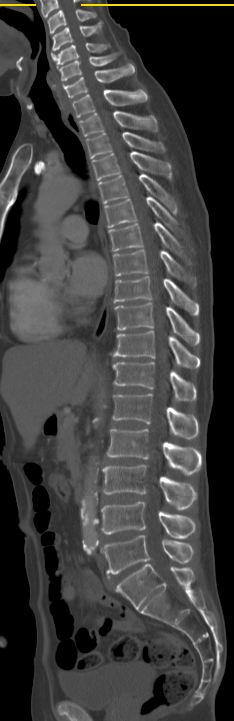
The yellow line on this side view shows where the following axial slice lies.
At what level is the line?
Level: C2.
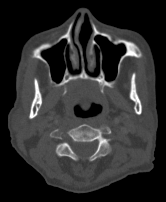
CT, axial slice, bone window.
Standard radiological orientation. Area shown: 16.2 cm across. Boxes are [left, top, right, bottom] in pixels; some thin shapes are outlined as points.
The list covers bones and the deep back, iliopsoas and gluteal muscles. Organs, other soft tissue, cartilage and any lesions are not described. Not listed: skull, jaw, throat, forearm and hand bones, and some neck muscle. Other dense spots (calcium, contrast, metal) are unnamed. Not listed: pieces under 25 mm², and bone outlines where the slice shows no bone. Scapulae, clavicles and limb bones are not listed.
The C2 vertebra is at [69, 124, 110, 160] and [57, 144, 76, 158] and [49, 130, 61, 137].